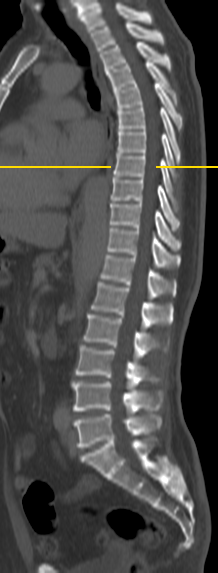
The yellow line on this side view shows where the following axial slice lies.
The line runs through the body of T8.
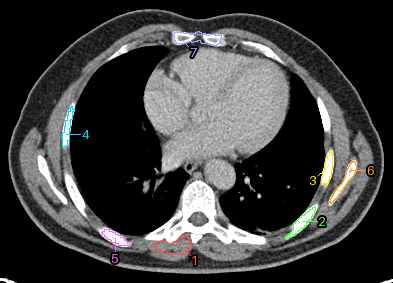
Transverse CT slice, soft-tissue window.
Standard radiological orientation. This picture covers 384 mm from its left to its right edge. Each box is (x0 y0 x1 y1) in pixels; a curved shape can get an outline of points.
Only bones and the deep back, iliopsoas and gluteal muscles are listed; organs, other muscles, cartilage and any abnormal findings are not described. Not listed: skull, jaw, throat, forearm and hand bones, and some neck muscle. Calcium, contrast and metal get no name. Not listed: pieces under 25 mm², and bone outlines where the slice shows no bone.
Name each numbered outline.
1: right paraspinal muscles
2: left rib 7
3: left rib 6
4: right rib 5
5: right rib 7
6: left scapula
7: sternum
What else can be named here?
Part of T7: (192 234 201 242)
T8: (167 181 231 242)
Left rib 4: (264 47 283 63)
Left rib 5: (318 100 329 131)
Left rib 8: (227 225 263 242)
Right rib 4: (107 46 126 60)
Right rib 6: (65 175 84 216)
Right rib 8: (147 211 180 239)
Right scapula: (38 156 66 202)
Left paraspinal muscles: (201 235 241 256)